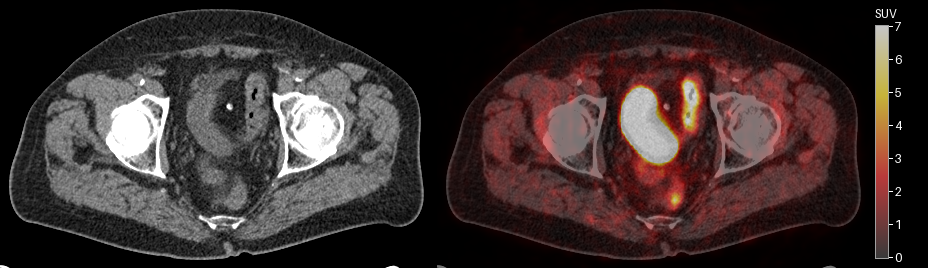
18F-FDG PET/CT, axial slice; CT on the left, PET fused with CT on the right.
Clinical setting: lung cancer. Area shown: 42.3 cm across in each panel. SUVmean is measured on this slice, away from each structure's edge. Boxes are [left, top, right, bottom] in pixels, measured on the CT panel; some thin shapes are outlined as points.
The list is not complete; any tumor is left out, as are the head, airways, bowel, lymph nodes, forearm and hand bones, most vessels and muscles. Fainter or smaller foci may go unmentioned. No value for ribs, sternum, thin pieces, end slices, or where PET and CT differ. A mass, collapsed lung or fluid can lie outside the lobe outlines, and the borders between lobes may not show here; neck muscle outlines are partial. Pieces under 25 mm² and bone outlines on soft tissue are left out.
Pelvis.
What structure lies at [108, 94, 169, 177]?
Right ilium and acetabulum, SUVmean 0.4.
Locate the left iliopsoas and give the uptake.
At [305, 70, 349, 94]; SUVmean 1.2.
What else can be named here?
Right external iliac or femoral artery: [132, 74, 144, 85]
Right gluteus maximus: [56, 172, 200, 239]; SUVmean 0.8
Left external iliac or femoral vein: [278, 75, 294, 91]
Left gluteus medius: [359, 109, 394, 162]; SUVmean 1.2
Left gluteus maximus: [244, 161, 388, 236]; SUVmean 0.8
Right gluteus medius: [45, 117, 84, 171]; SUVmean 1.1
Coccyx or lowest sacrum: [199, 215, 243, 226]
Left femur: [291, 97, 343, 151]; SUVmean 0.5
Right gluteus minimus: [76, 115, 110, 157]; SUVmean 0.8
Urinary bladder: [187, 89, 232, 154]; peak above SUV 7, the top of the scale
Right iliopsoas: [85, 77, 137, 100]; SUVmean 1.1
Left gluteus minimus: [345, 100, 371, 149]; SUVmean 1.0
Left external iliac or femoral artery: [293, 69, 309, 82]
Right external iliac or femoral vein: [145, 80, 161, 94]
Left ilium and acetabulum: [273, 92, 335, 177]; SUVmean 0.6
Right femur: [110, 110, 149, 147]; SUVmean 0.3
There is increased uptake outside the named organs at [235, 196, 240, 203] (peak SUV 6.4 in this picture). Uptake is also increased at [246, 80, 261, 127] (peak above SUV 7, the top of the scale).